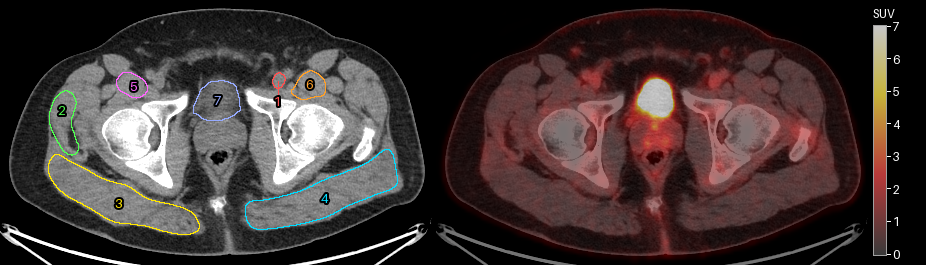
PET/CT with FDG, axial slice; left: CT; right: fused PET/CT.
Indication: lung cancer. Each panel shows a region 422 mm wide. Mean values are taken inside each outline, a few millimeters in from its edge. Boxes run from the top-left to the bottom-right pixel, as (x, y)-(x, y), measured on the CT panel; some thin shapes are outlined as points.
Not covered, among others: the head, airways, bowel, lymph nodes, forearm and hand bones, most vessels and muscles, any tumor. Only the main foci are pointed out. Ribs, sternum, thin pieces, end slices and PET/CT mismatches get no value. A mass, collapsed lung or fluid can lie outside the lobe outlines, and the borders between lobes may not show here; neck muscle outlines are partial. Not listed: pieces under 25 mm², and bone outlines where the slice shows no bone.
The slice passes through the pelvis.
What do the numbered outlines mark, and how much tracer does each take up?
1: left external iliac or femoral vein
2: right gluteus medius, SUVmean 0.8
3: right gluteus maximus, SUVmean 0.6
4: left gluteus maximus, SUVmean 0.6
5: right iliopsoas, SUVmean 0.7
6: left iliopsoas, SUVmean 0.7
7: urinary bladder, peak above SUV 7, the top of the scale
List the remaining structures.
Left external iliac or femoral artery: (284, 69)-(293, 78)
Right external iliac or femoral artery: (145, 70)-(154, 79)
Right external iliac or femoral vein: (153, 74)-(164, 88)
Right gluteus minimus: (75, 120)-(94, 150)
Left acetabulum, superior pubic ramus and ischium: outline (247, 91) (263, 98) (295, 102) (294, 110) (280, 124) (280, 137) (285, 144) (310, 153) (314, 158) (285, 182) (278, 184) (273, 180) (276, 147) (271, 121) (248, 103); SUVmean 1.2
Right hip bone around the acetabulum: outline (183, 96) (187, 98) (185, 106) (170, 118) (167, 125) (164, 162) (172, 182) (168, 188) (125, 162) (128, 158) (148, 153) (159, 143) (160, 129) (142, 114) (141, 107) (145, 103) (172, 101); SUVmean 1.1
Coccyx or lowest sacrum: (211, 199)-(223, 212)
Left femur: (287, 104)-(345, 156) and (354, 126)-(373, 159); SUVmean 0.6
Right femur: (102, 108)-(153, 160); SUVmean 0.4